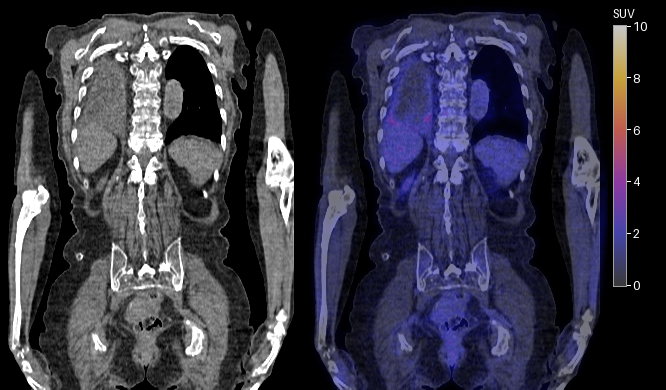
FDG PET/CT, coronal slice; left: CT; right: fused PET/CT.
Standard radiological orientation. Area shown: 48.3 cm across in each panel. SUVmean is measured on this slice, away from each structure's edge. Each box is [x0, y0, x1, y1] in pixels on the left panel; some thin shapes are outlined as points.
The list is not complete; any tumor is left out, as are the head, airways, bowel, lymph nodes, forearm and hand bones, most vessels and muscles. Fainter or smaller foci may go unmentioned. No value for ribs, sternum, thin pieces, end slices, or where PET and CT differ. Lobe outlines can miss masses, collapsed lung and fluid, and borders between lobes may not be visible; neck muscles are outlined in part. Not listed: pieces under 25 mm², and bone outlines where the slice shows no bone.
The plane lies in the back part of the trunk.
[{"structure": "right kidney", "location": "[96, 176, 106, 190]"}, {"structure": "liver", "location": "[77, 126, 116, 171]", "uptake": "SUVmean 2.0"}, {"structure": "left lower lobe", "location": "[165, 45, 220, 141]", "uptake": "SUVmean 0.6"}, {"structure": "spleen", "location": "[168, 137, 221, 183]", "uptake": "SUVmean 1.8"}, {"structure": "aorta", "location": "[164, 79, 183, 119]", "uptake": "SUVmean 1.8"}, {"structure": "left deep back muscles", "location": "[145, 180, 178, 265] and [149, 26, 167, 44]", "uptake": "SUVmean 0.9"}, {"structure": "right deep back muscles", "location": "[104, 184, 141, 267] and [123, 28, 142, 50]", "uptake": "SUVmean 0.9"}, {"structure": "left gluteus maximus", "location": "[182, 253, 228, 387]", "uptake": "SUVmean 0.8"}, {"structure": "right gluteus maximus", "location": "[68, 257, 109, 385]", "uptake": "SUVmean 0.7"}, {"structure": "left ilium", "location": "[165, 238, 183, 290]", "uptake": "SUVmean 1.3"}, {"structure": "left ischium", "location": "[185, 319, 203, 355]", "uptake": "SUVmean 0.9"}, {"structure": "right ilium", "location": "[110, 244, 125, 290]", "uptake": "SUVmean 1.3"}, {"structure": "right ischium", "location": "[92, 334, 105, 351]"}, {"structure": "sacrum", "location": "[116, 262, 175, 290]", "uptake": "SUVmean 1.0"}, {"structure": "left humerus", "location": "[265, 135, 293, 185]", "uptake": "SUVmean 0.4"}, {"structure": "right humerus", "location": "[34, 186, 47, 207]", "uptake": "SUVmean 0.4"}, {"structure": "left scapula", "location": "outline 189,19 191,21 197,22 202,30 205,30 206,32 209,30 210,32 216,32 219,34 218,42 215,42 208,33 203,33 200,31 195,23 189,23"}, {"structure": "right scapula", "location": "outline 99,28 103,28 102,33 98,33 92,39 87,47 87,51 81,57 76,57 75,54 78,49 85,49 90,42 93,34"}, {"structure": "vertebrae (parts of 13 levels)", "location": "[143, 24, 146, 29] and [144, 34, 147, 40] and [159, 37, 167, 46] and [127, 41, 129, 46] and [138, 43, 155, 53] and [130, 52, 144, 61] and [148, 52, 157, 61] and [135, 71, 156, 85] and [134, 88, 159, 102] and [132, 103, 159, 119] and [131, 120, 159, 136] and [130, 137, 158, 151] and [127, 156, 140, 181] and [144, 156, 161, 183] and [127, 171, 134, 181] and [153, 172, 156, 183] and [137, 182, 143, 201] and [137, 202, 144, 220] and [139, 221, 144, 233]", "uptake": "SUVmean 1.6"}, {"structure": "right ribs", "location": "outline 120,41 118,46 115,48 110,48 106,51 102,51 99,55 93,57 90,61 90,56 96,49 103,47 104,45 116,45 and [116, 52, 127, 61] and [130, 66, 136, 74] and [81, 67, 91, 81] and [78, 88, 85, 100] and [74, 107, 78, 121] and [72, 129, 75, 141] and [74, 157, 77, 168] and [84, 180, 87, 186]"}, {"structure": "left ribs", "location": "outline 170,37 188,37 189,39 199,41 206,47 209,55 191,44 171,42 and [162, 51, 169, 57] and [208, 64, 216, 76] and [155, 64, 160, 76] and [215, 86, 221, 98] and [220, 109, 226, 123] and [221, 135, 225, 149] and [215, 171, 217, 179]"}]
A focus of increased uptake lies in the chest, right of the midline, at [117, 114, 123, 119]; peak SUV 3.5 in this picture.